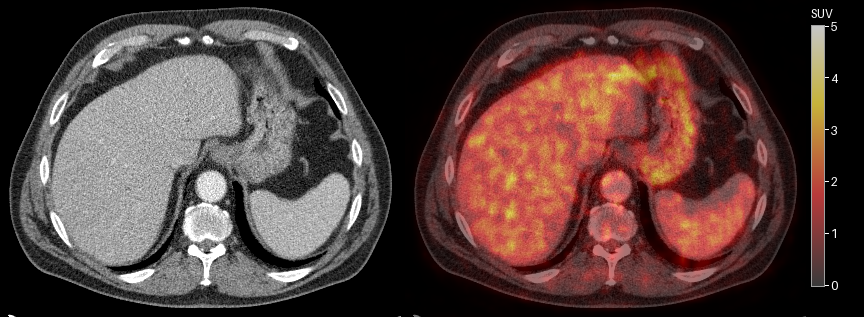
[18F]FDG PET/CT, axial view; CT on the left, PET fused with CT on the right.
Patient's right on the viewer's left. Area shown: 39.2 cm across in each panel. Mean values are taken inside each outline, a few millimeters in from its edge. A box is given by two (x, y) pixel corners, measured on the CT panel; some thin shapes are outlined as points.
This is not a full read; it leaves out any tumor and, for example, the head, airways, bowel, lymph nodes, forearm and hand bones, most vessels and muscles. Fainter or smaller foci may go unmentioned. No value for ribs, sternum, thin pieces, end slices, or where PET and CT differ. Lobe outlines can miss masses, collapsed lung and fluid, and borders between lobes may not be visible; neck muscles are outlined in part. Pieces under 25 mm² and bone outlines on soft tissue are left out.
Lower chest and upper abdomen.
On this slice:
- Liver: (52, 56)-(241, 264); SUVmean 2.0
- Left lower lobe: outline (234, 182) (241, 187) (248, 227) (261, 246) (282, 259) (308, 261) (296, 266) (277, 266) (266, 263) (249, 249) (235, 219)
- Right lower lobe: (117, 240)-(168, 269)
- Left upper lobe: (316, 79)-(338, 115)
- Spleen: (249, 173)-(348, 256); SUVmean 1.7
- Stomach: (229, 77)-(295, 181) and (239, 60)-(250, 70); SUVmean 2.0
- Aorta: (195, 171)-(225, 201); SUVmean 1.5
- Inferior vena cava: (169, 153)-(188, 169)
- Left deep back muscles: (212, 259)-(267, 292); SUVmean 0.7
- Right deep back muscles: (148, 259)-(201, 290); SUVmean 0.8
- Vertebrae (parts of two levels): (183, 219)-(214, 241) and (212, 245)-(222, 250) and outline (223, 248) (224, 253) (215, 256) (211, 260) (207, 276) (205, 276) (203, 260) (199, 256) (191, 255) (188, 252) (188, 250) (194, 250) (210, 254) and (203, 279)-(208, 284)
- Right ribs: (49, 94)-(67, 124) and (40, 157)-(48, 184) and (51, 213)-(71, 247) and (122, 270)-(153, 281)
- Left ribs: (328, 83)-(347, 113) and (352, 140)-(361, 164) and (348, 196)-(359, 229) and (268, 270)-(308, 281)